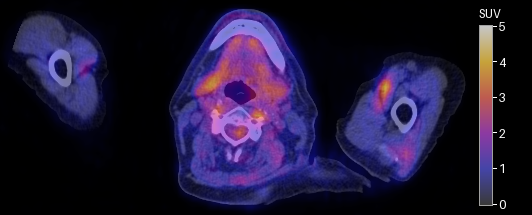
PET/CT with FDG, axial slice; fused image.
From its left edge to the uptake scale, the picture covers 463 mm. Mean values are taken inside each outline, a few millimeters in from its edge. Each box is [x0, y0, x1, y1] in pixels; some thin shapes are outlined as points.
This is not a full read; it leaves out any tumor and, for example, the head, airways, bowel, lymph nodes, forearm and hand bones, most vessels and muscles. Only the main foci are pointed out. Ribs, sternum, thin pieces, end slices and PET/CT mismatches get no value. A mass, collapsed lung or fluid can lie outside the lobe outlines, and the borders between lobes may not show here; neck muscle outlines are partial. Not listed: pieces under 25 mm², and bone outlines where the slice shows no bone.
Level of the upper cervical spine.
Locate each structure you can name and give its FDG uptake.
Outlined structures:
Left humerus: [391, 97, 415, 133]; SUVmean about 0.5
Right humerus: [49, 49, 71, 87]; SUVmean about 0.6
Left scapula: [381, 147, 389, 156]
Cervical vertebrae (parts of two levels): [211, 107, 262, 145] and [234, 149, 240, 160]; SUVmean about 1.6
Focal uptake in the left arm or shoulder, at [381, 82, 388, 94]: peak SUV 4.0 in this picture. Focal uptake at the level of the upper neck, right of the midline, in front of the spine, at [205, 74, 219, 89]: peak SUV 3.7 in this picture. Focal uptake at the level of the upper neck, left of the midline, next to the spine, at [254, 113, 261, 117]: peak SUV 3.6 in this picture. At the edge of a vertebra, degenerative change or muscle can take up FDG; infection, inflammation or a tumor can look the same.